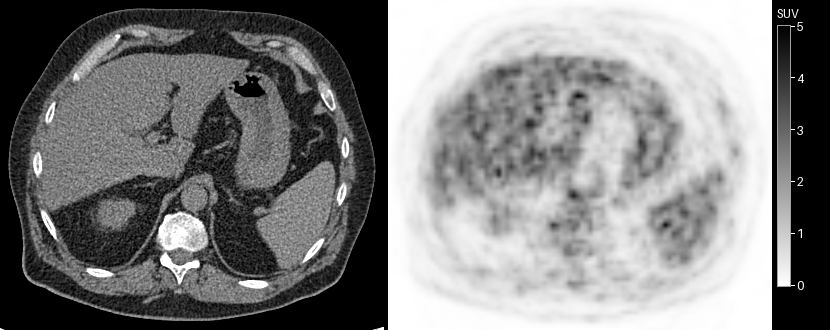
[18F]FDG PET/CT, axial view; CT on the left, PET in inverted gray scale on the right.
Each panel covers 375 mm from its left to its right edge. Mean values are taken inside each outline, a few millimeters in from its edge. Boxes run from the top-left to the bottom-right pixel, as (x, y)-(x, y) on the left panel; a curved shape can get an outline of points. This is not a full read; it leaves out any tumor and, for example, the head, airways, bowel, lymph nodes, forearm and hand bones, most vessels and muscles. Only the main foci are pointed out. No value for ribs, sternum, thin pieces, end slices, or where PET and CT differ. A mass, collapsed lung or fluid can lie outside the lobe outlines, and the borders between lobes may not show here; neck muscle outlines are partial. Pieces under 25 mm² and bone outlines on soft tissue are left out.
The slice passes through the abdomen.
[{"structure": "left adrenal", "location": "(226, 189)-(241, 205)"}, {"structure": "right adrenal", "location": "(143, 181)-(156, 188)"}, {"structure": "right kidney", "location": "(95, 198)-(134, 228)", "uptake": "mean SUV 1.8, below the liver"}, {"structure": "liver", "location": "(43, 53)-(248, 209)", "uptake": "mean SUV 2.4"}, {"structure": "spleen", "location": "(257, 161)-(334, 268)", "uptake": "mean SUV 2.2, similar to the liver"}, {"structure": "stomach with its contents", "location": "(223, 72)-(290, 188)", "uptake": "mean SUV 2.1; within 1 cm of its outline or inside it: SUV up to 4.0 here"}, {"structure": "aorta", "location": "(182, 184)-(207, 211)", "uptake": "mean SUV 2.4, similar to the liver"}, {"structure": "IVC", "location": "(145, 164)-(173, 177)"}, {"structure": "portal or splenic vein", "location": "(138, 132)-(159, 145)"}, {"structure": "left paraspinal muscles", "location": "(185, 270)-(251, 302)", "uptake": "mean SUV 0.9"}, {"structure": "right paraspinal muscles", "location": "(106, 266)-(173, 292)", "uptake": "mean SUV 1.0"}, {"structure": "vertebrae (parts of two levels)", "location": "(157, 212)-(204, 259) and outline (162, 258) (177, 266) (184, 266) (192, 261) (197, 261) (197, 266) (191, 266) (184, 273) (181, 282) (178, 283) (174, 272) (168, 266) (163, 265) (160, 260)", "uptake": "mean SUV 2.0"}, {"structure": "right ribs", "location": "(46, 101)-(54, 122) and (34, 152)-(40, 172) and (41, 210)-(56, 237) and (86, 267)-(111, 276)"}, {"structure": "left ribs", "location": "(322, 90)-(334, 109) and (342, 138)-(348, 155) and (337, 183)-(345, 203) and (305, 238)-(324, 260) and (240, 281)-(268, 286)"}]